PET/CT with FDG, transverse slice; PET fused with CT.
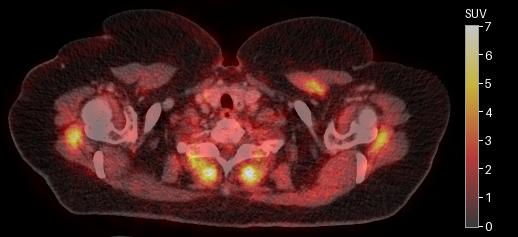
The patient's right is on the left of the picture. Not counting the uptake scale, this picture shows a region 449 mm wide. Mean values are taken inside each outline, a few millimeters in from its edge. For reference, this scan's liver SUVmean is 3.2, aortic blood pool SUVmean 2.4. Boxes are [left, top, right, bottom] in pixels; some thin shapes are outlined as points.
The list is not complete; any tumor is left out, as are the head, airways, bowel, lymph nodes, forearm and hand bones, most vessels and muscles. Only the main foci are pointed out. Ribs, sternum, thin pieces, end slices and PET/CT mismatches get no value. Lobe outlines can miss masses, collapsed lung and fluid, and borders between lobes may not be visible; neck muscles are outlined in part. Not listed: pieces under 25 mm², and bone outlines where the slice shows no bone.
Lower neck and top of the chest.
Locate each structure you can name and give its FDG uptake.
Left lobe of the thyroid [225, 85, 244, 110]: mean SUV 1.8, below the liver. The right lobe of the thyroid is at [204, 85, 224, 107], mean SUV 2.1, below the liver. Left paraspinal muscles: [235, 161, 265, 191]. The right paraspinal muscles are at [187, 159, 218, 188], overlapped by the focus. Left clavicle: [294, 101, 311, 126]. The right clavicle is at [144, 103, 160, 132]. Left humerus at [352, 107, 377, 127]. Right humerus, [81, 98, 112, 131], mean SUV 0.8. Left scapula, [325, 123, 377, 182], mean SUV 1.2. Right scapula, [85, 108, 137, 144] and [93, 151, 104, 177], mean SUV 1.4. Vertebrae (parts of two levels), [193, 119, 243, 141] and [187, 142, 217, 157] and outline 246,144 265,145 268,154 263,157 241,158 226,172 224,165 219,161 231,161 238,150, mean SUV 2.3. Right rib at [177, 142, 189, 151]. Left rib at [262, 140, 282, 151].
A focus of increased uptake lies in the left paraspinal muscles, at [242, 166, 259, 182]; peak above the display maximum of SUV 7. A focus of increased uptake lies in the right paraspinal muscles, at [190, 157, 215, 180]; peak above the display maximum of SUV 7. A focus of increased uptake lies at the level of the lower neck, 15 cm right of the midline, at [68, 131, 79, 144]; SUV up to 6.0 here. Focal uptake at the level of the lower neck, 15 cm left of the midline, next to the left scapula, at [377, 133, 385, 144]: SUV up to 5.1 here.